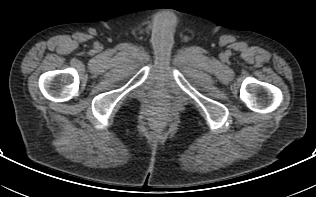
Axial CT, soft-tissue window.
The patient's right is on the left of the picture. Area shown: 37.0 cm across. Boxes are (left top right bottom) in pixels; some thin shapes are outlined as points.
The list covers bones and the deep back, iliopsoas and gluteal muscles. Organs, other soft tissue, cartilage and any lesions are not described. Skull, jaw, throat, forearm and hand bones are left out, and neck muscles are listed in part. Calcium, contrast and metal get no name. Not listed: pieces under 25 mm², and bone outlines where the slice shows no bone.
Pelvis.
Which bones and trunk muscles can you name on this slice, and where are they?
Labeled structures:
- Left inferior pubic (ischiopubic) ramus and ischium: outline 174,70 201,95 227,109 227,124 211,129 203,109 175,81 172,75
- Right inferior pubic (ischiopubic) ramus and ischium: outline 144,67 148,67 145,79 115,103 106,125 98,128 98,120 92,111 93,99 99,94 121,88
- Left femur: (240 77 282 113)
- Right femur: (38 68 79 102)
- Left gluteus maximus: (181 123 272 171)
- Right gluteus maximus: (47 113 127 166)
- Left iliopsoas: (240 74 245 79)
- Right iliopsoas: (71 59 82 70)